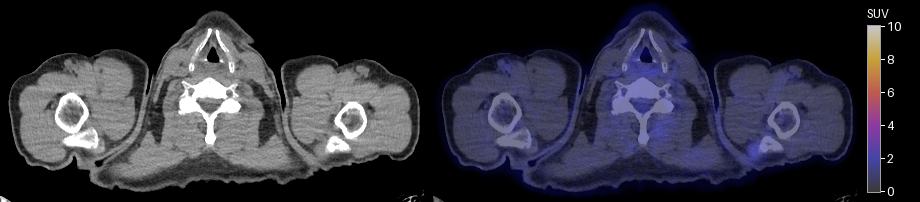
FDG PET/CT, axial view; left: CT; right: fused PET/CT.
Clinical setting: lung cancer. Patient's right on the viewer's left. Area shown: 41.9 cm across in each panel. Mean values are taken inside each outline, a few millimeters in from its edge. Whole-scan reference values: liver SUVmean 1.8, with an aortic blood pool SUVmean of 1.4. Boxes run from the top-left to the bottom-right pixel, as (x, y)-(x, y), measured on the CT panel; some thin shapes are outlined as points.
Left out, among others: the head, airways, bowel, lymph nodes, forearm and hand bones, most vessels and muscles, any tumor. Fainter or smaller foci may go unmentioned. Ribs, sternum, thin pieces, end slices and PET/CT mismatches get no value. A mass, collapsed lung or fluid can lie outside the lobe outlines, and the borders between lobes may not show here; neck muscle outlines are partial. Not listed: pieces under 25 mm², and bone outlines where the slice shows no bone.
Lower neck.
[{"structure": "left deep back muscles (part)", "location": "(218, 120)-(240, 150)", "uptake": "SUVmean 1.4"}, {"structure": "right deep back muscles (part)", "location": "(176, 121)-(200, 148)", "uptake": "SUVmean 1.0"}, {"structure": "left humerus", "location": "(335, 101)-(366, 139)", "uptake": "SUVmean 0.9"}, {"structure": "right humerus", "location": "(55, 92)-(88, 135)", "uptake": "SUVmean 0.8"}, {"structure": "left scapula", "location": "(326, 136)-(348, 151)"}, {"structure": "right scapula", "location": "(64, 127)-(97, 147)", "uptake": "SUVmean 0.7"}, {"structure": "cervical vertebrae (parts of two levels)", "location": "outline (207, 78) (224, 87) (234, 85) (237, 96) (233, 97) (233, 92) (227, 89) (225, 97) (195, 97) (193, 100) (202, 111) (209, 116) (226, 102) (238, 107) (235, 111) (225, 110) (215, 115) (211, 143) (206, 141) (207, 121) (203, 115) (197, 110) (182, 111) (180, 108) (185, 91) (183, 82) (195, 85) and (227, 100)-(239, 106)", "uptake": "SUVmean 1.3"}]